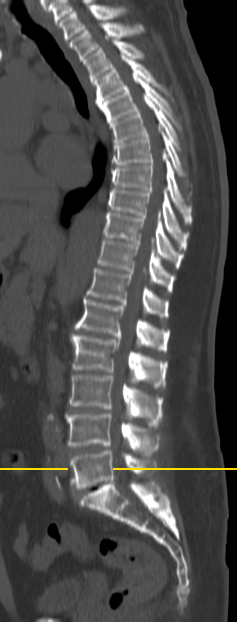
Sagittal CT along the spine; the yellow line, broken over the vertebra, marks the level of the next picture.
Level: L5.
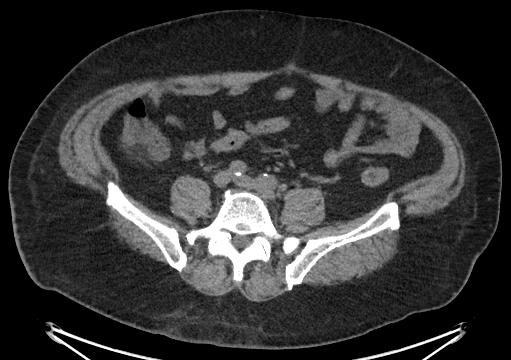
Axial CT, soft-tissue window.
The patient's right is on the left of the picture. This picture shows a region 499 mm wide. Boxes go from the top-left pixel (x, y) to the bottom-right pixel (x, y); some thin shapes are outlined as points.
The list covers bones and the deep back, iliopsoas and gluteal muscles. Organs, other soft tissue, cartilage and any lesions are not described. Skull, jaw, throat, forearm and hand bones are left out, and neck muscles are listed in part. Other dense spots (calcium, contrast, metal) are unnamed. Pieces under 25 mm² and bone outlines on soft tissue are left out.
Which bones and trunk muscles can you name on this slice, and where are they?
Anatomy:
L5 vertebra: (197, 194) to (279, 238) and outline (223, 236) (238, 254) (258, 242) (265, 259) (248, 260) (242, 266) (241, 278) (235, 279) (232, 260) (226, 254) (213, 251)
Left ilium: outline (389, 203) (395, 203) (397, 207) (397, 228) (387, 227) (327, 251) (299, 283) (289, 288) (286, 268) (309, 241) (347, 234)
Right ilium: outline (109, 183) (114, 184) (145, 216) (174, 230) (185, 256) (185, 264) (180, 270) (169, 263) (145, 231) (108, 204)
Sacrum: (283, 238) to (297, 252) and (187, 234) to (194, 242)
Left deep back muscles: (246, 264) to (282, 298)
Right deep back muscles: (188, 249) to (231, 292)
Left gluteus medius: (308, 231) to (396, 285)
Right gluteus medius: outline (109, 212) (148, 236) (159, 250) (160, 259) (151, 259) (123, 240) (109, 224)
Left psoas: (280, 189) to (322, 229)
Left iliacus: outline (361, 216) (366, 216) (347, 230) (320, 237) (310, 236) (310, 232) (315, 229) (348, 222)
Right psoas: (171, 177) to (210, 219)
Right iliacus: (140, 205) to (170, 222)